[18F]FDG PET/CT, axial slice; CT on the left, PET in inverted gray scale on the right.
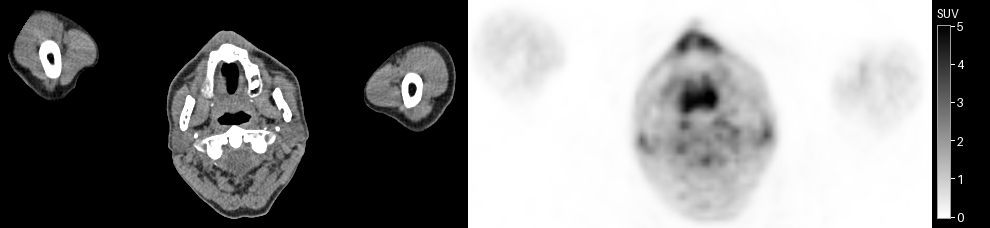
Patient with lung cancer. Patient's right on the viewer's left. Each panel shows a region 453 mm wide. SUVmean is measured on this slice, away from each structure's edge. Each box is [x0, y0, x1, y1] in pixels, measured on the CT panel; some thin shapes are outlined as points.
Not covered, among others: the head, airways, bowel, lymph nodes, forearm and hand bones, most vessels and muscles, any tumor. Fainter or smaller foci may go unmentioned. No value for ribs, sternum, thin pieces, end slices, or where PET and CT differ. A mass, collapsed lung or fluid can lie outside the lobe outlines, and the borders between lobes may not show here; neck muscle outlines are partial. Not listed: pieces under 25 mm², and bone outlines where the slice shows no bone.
Level of the upper cervical spine.
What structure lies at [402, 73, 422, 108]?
Left humerus, SUVmean 0.5.
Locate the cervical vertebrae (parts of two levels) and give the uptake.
Outline 233,126 269,132 263,137 264,151 256,151 240,133 226,137 226,142 218,149 220,156 215,159 208,156 206,143 201,144 201,149 196,148 198,141 224,134 and [230, 134, 241, 146]; SUVmean 2.5.
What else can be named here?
Right humerus: [40, 41, 61, 78]; SUVmean 0.4
Focal uptake at the level of the upper neck, near the midline, in front of the spine, at [212, 81, 250, 113]: peak above SUV 5, the top of the scale. Focal uptake at the level of the upper neck, over 4 cm in front of the spine, near the midline, at [228, 36, 245, 47]: peak SUV 4.4 in this picture. Focal uptake at the level of the upper neck, over 4 cm in front of the spine, at [210, 34, 226, 50]: peak SUV 4.2 in this picture.